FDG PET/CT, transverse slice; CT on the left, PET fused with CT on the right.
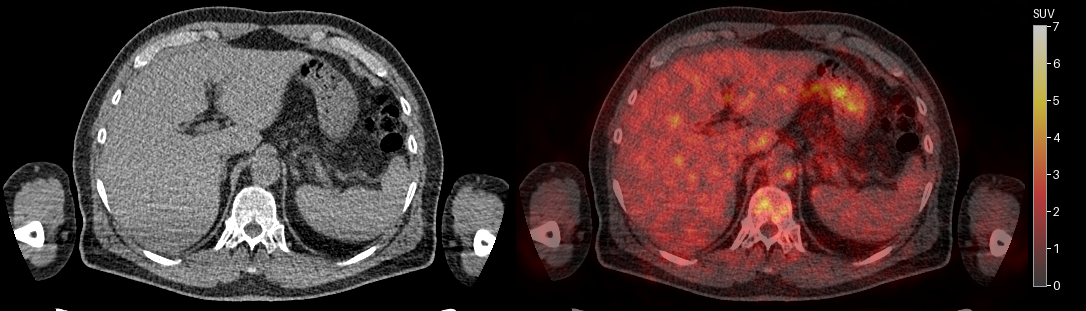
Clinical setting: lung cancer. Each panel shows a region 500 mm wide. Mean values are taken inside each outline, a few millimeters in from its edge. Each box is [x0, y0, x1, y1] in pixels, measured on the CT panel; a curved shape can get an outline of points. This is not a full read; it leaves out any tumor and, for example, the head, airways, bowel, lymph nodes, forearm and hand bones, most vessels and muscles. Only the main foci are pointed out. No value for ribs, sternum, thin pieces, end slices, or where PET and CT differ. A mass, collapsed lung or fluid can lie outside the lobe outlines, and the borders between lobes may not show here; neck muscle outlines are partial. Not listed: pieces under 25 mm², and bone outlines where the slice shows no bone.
Abdomen.
Structures:
- Right adrenal gland: [220, 156, 228, 183]
- Liver: [103, 46, 310, 251]; SUVmean 2.0
- Spleen: [297, 159, 408, 240]; SUVmean 1.5, below the liver
- Stomach: [292, 56, 357, 138]; SUVmean 2.3; in or next to it: peak SUV 5.4 in this picture
- Aorta: [251, 155, 280, 185]; SUVmean 2.0, similar to the liver
- Inferior vena cava: [218, 141, 243, 154]; SUVmean 2.4, above the liver
- Portal and splenic vein: [198, 121, 217, 131] and [318, 173, 325, 178]
- Left deep back muscles: [257, 250, 327, 285]; SUVmean 0.9
- Right deep back muscles: [180, 247, 247, 282]; SUVmean 1.1
- Left humerus: [474, 229, 495, 255]; SUVmean 0.8
- Right humerus: [14, 221, 43, 247]; SUVmean 0.9
- Vertebra: [226, 186, 276, 252]; SUVmean 2.9
- Right ribs: [135, 56, 145, 65] and [112, 90, 120, 103] and [98, 129, 105, 142] and [97, 179, 108, 208] and [214, 223, 231, 249] and [143, 250, 180, 264]
- Left ribs: [400, 96, 410, 114] and [409, 135, 416, 151] and [405, 183, 416, 209] and [274, 225, 288, 251] and [340, 246, 377, 263]